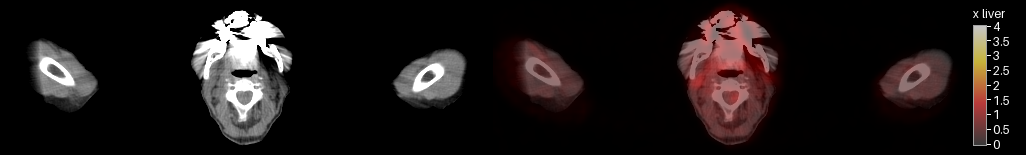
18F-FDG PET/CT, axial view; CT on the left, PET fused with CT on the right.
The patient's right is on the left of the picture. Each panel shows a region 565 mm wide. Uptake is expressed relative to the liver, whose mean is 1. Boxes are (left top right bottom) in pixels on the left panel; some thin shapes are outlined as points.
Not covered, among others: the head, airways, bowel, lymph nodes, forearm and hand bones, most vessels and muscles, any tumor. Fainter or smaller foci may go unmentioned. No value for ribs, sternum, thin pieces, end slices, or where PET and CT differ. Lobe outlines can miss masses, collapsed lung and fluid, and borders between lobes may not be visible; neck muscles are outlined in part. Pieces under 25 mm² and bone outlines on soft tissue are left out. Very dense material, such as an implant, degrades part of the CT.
Level of the upper cervical spine.
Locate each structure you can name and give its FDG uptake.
On this slice:
- Left humerus: (414 63 445 90); about 0.3 x liver
- Right humerus: (38 56 73 84); about 0.4 x liver
- Cervical vertebrae (parts of two levels): (226 79 262 105) and (231 100 256 121)